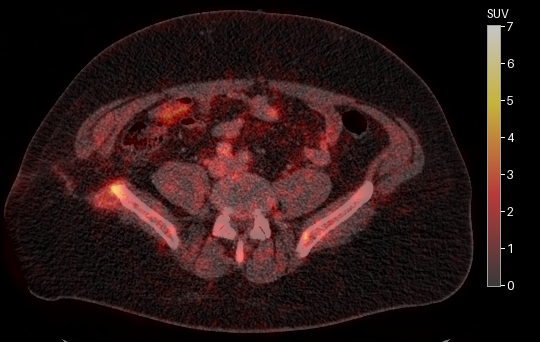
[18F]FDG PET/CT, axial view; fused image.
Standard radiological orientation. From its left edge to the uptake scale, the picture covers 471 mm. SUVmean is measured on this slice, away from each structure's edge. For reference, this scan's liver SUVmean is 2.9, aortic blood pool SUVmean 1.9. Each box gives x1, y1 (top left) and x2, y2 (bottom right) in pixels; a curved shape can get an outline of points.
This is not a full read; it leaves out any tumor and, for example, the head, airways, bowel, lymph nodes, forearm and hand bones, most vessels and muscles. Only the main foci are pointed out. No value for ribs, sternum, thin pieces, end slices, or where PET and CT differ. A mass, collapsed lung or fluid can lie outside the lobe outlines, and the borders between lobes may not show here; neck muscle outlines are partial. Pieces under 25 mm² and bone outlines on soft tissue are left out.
Level of the iliac crests.
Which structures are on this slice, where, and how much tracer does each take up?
[{"structure": "left common iliac artery", "location": "x1=238 y1=151 x2=251 y2=162"}, {"structure": "right common iliac artery", "location": "x1=217 y1=143 x2=231 y2=156"}, {"structure": "left common iliac vein", "location": "x1=226 y1=157 x2=245 y2=170"}, {"structure": "right common iliac vein", "location": "x1=209 y1=157 x2=228 y2=176", "uptake": "SUVmean 2.1, below the liver"}, {"structure": "left deep back muscles", "location": "x1=248 y1=238 x2=293 y2=281", "uptake": "SUVmean 0.9"}, {"structure": "right deep back muscles", "location": "x1=183 y1=231 x2=233 y2=276", "uptake": "SUVmean 0.9"}, {"structure": "left gluteus medius", "location": "x1=317 y1=208 x2=374 y2=250", "uptake": "SUVmean 0.7"}, {"structure": "right gluteus medius", "location": "outline 109,200 116,200 133,212 151,226 159,237 151,239 127,225 104,205", "uptake": "SUVmean 0.8"}, {"structure": "left psoas", "location": "x1=274 y1=169 x2=327 y2=213", "uptake": "SUVmean 0.9"}, {"structure": "left iliacus", "location": "x1=311 y1=206 x2=330 y2=219"}, {"structure": "right psoas", "location": "x1=155 y1=161 x2=208 y2=211", "uptake": "SUVmean 1.1"}, {"structure": "right iliacus", "location": "outline 129,185 153,195 165,206 168,214 160,213 147,205"}, {"structure": "left ilium", "location": "outline 367,180 374,184 369,199 338,226 328,230 306,256 299,256 296,246 304,231 338,210", "uptake": "SUVmean 1.8"}, {"structure": "right ilium", "location": "outline 113,185 123,185 150,210 168,220 180,240 177,249 172,249 148,222 123,206 110,189", "uptake": "SUVmean 2.0"}, {"structure": "vertebrae (parts of two levels)", "location": "x1=212 y1=208 x2=231 y2=235 and x1=253 y1=210 x2=271 y2=236 and x1=276 y1=222 x2=286 y2=227 and x1=218 y1=223 x2=234 y2=238 and x1=252 y1=227 x2=264 y2=239 and x1=236 y1=245 x2=241 y2=261"}]